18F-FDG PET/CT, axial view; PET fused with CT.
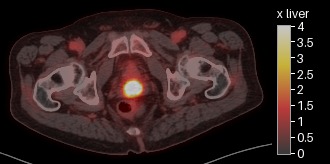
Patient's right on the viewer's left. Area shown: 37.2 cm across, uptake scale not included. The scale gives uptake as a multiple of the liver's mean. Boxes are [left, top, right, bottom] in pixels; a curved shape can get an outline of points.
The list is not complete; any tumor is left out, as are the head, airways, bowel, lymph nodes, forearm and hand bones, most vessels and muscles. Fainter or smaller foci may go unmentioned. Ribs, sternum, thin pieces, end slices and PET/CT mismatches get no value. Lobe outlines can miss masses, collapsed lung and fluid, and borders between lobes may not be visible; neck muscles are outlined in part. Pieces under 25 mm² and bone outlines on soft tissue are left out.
Pelvis.
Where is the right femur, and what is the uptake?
At [33, 62, 84, 110]; about 0.2 x liver.
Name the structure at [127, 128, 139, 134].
Coccyx or lowest sacrum.
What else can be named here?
Right iliopsoas muscle: [47, 49, 67, 64]; about 0.2 x liver
Left pubis: [131, 34, 152, 56]; about 0.6 x liver
Right gluteus maximus: [28, 107, 120, 141]; about 0.2 x liver
Right femoral vein: [76, 42, 82, 48]
Right acetabulum and ischium: [74, 70, 99, 105]; about 0.3 x liver
Right femoral artery: [69, 42, 75, 47]
Left iliopsoas muscle: [190, 37, 213, 56]; about 0.2 x liver
Left acetabulum and ischium: [167, 68, 189, 100]; about 0.3 x liver
Left femur: [178, 56, 230, 98]; about 0.2 x liver
Left femoral artery: [180, 31, 186, 36]
Left femoral vein: [171, 32, 179, 41]
Right pubis: [108, 33, 127, 57]; about 0.5 x liver
Bladder: [126, 83, 133, 91]
Left gluteus maximus: outline 240,85 244,89 243,99 229,109 163,137 151,136 151,130 162,117 183,108 220,101; about 0.2 x liver
Increased uptake in or close to the bladder lies at [123, 79, 142, 97]; peak above the display maximum of 4 x liver. The bladder's uptake reaches beyond its CT outline.